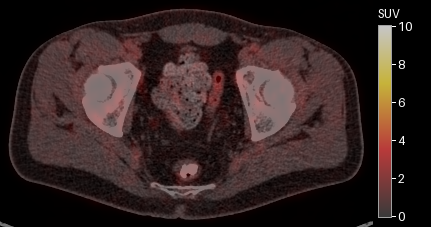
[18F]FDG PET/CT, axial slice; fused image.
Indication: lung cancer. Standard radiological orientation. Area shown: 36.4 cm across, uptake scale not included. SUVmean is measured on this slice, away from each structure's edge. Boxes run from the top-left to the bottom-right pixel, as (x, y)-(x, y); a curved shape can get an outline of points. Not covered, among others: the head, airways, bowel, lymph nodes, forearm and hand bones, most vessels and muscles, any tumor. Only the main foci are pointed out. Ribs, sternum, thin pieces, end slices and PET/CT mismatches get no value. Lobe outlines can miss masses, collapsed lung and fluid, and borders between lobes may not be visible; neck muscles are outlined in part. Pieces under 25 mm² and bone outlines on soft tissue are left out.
The slice passes through the pelvis.
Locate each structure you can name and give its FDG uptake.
| Structure | Location | Uptake |
|---|---|---|
| left external iliac or femoral artery | (249, 42)-(259, 50) | - |
| right external iliac or femoral artery | (125, 39)-(133, 47) | - |
| left external iliac or femoral vein | (239, 47)-(250, 63) | - |
| right external iliac or femoral vein | (131, 45)-(141, 58) | - |
| left gluteus maximus | outline (339, 128) (344, 135) (344, 154) (339, 160) (282, 172) (238, 194) (226, 195) (219, 191) (226, 179) (272, 148) (327, 135) | SUVmean about 0.6 |
| right gluteus maximus | outline (37, 119) (101, 145) (153, 192) (135, 194) (81, 167) (38, 158) (31, 149) (31, 131) | SUVmean about 0.6 |
| left gluteus medius | (305, 76)-(341, 137) | SUVmean about 0.7 |
| right gluteus medius | (32, 64)-(61, 121) | SUVmean about 0.7 |
| left gluteus minimus | (291, 70)-(322, 129) | SUVmean about 0.8 |
| right gluteus minimus | (57, 84)-(84, 118) | SUVmean about 0.7 |
| left iliopsoas | (251, 41)-(299, 66) | SUVmean about 0.8 |
| right iliopsoas | (80, 31)-(128, 60) | SUVmean about 0.7 |
| left ilium and acetabulum | (235, 65)-(295, 140) | SUVmean about 0.8 |
| right ilium and acetabulum | (83, 62)-(139, 137) | SUVmean about 0.8 |
| sacrum | (151, 182)-(213, 195) | - |
| left femur | (261, 73)-(296, 109) | - |
| right femur | (82, 70)-(113, 102) | - |